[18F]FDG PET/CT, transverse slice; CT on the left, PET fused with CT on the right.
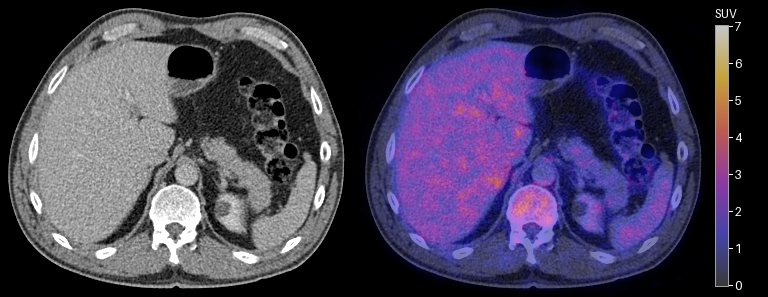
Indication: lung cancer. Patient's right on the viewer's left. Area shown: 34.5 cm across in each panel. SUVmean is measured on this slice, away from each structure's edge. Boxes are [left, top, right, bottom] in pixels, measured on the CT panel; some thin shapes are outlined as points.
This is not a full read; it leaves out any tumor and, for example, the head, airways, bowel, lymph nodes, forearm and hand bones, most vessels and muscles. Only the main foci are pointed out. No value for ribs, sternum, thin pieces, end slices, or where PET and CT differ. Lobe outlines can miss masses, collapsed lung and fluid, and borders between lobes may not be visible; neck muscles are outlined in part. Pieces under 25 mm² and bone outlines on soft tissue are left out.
The slice passes through the abdomen.
Left adrenal gland: [215, 180, 225, 190]. The right adrenal gland is at [147, 166, 153, 182]. Left kidney at [215, 192, 245, 233]. The liver is at [38, 42, 176, 242], SUVmean 2.3. Pancreas, outline 204,137 222,137 227,145 236,149 243,162 253,163 266,175 271,183 270,204 260,210 252,205 249,189 238,184 238,179 214,159 207,158 201,145, SUVmean 1.5. Spleen, [252, 162, 316, 250], SUVmean 1.9. Stomach, [166, 43, 217, 96], SUVmean 0.8. Aorta, [175, 163, 197, 185], SUVmean 1.5. The inferior vena cava is at [144, 151, 165, 165], SUVmean 2.4. Portal and splenic vein: [218, 168, 229, 176] and [124, 92, 131, 101] and [129, 117, 136, 124]. The left deep back muscles are at [181, 243, 240, 275], SUVmean 0.6. Right deep back muscles [110, 240, 168, 270]: SUVmean 0.9. Vertebrae (parts of two levels), [149, 185, 200, 248] and [158, 239, 191, 262] and [190, 242, 196, 248], SUVmean 3.0. The right ribs are at [49, 66, 66, 91] and [29, 134, 37, 159] and [30, 191, 40, 211] and [52, 234, 69, 247] and [95, 248, 114, 258]. Left ribs at [311, 88, 320, 113] and [321, 142, 330, 159] and [315, 186, 323, 207] and [283, 237, 300, 251] and [235, 252, 257, 262].